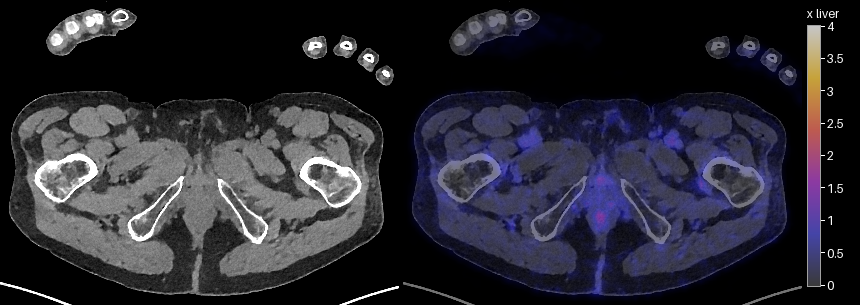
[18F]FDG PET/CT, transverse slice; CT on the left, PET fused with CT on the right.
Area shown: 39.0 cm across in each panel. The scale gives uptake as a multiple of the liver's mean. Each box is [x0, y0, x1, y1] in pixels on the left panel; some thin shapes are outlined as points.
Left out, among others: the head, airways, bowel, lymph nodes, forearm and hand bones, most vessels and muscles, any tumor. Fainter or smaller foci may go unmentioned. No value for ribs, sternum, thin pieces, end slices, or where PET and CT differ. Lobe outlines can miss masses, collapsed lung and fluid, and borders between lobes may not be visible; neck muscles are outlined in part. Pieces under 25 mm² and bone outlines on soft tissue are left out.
Pelvic level.
The left gluteus maximus is at outline 350,209 360,211 357,228 332,244 273,270 225,273 224,260 231,252 272,243 299,229 334,220, mean uptake 0.3 times the liver's. Right gluteus maximus [36, 203, 170, 271]: mean uptake 0.2 times the liver's. Left iliopsoas, [285, 143, 310, 160], mean uptake 0.3 times the liver's. Right iliopsoas [88, 140, 109, 157]: mean uptake 0.3 times the liver's. Left inferior pubic (ischiopubic) ramus and ischium outline 217,179 230,185 242,204 267,223 262,242 254,244 245,235 242,222 220,195: mean uptake 0.2 times the liver's. Right inferior pubic (ischiopubic) ramus and ischium outline 179,177 182,177 181,189 165,206 151,235 141,242 131,238 129,219 153,205: mean uptake 0.2 times the liver's. Left femur [300, 156, 362, 207]: mean uptake 0.1 times the liver's. Right femur, [34, 153, 98, 201], mean uptake 0.1 times the liver's.